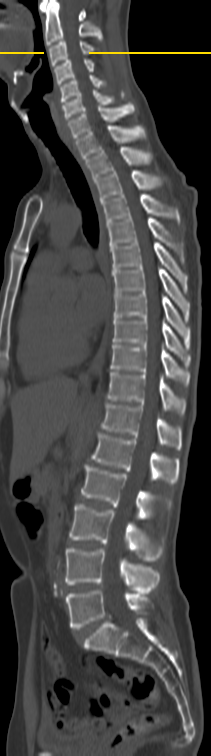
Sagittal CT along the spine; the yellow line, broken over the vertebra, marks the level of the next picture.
The slice is at C3.
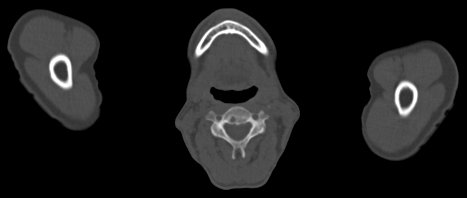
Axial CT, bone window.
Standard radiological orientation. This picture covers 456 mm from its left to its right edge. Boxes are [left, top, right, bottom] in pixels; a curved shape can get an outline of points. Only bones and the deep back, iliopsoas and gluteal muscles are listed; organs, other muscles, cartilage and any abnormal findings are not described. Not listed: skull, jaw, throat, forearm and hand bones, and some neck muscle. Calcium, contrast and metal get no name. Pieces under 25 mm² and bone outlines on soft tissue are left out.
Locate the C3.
Outline 232,107 244,108 255,120 259,111 267,116 263,132 247,140 244,156 240,149 236,149 234,158 232,145 221,136 213,135 213,122 205,118 212,111 220,120 222,114.
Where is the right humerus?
At [49, 52, 72, 90].
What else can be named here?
Left humerus: [394, 80, 417, 117]